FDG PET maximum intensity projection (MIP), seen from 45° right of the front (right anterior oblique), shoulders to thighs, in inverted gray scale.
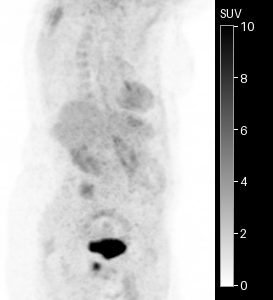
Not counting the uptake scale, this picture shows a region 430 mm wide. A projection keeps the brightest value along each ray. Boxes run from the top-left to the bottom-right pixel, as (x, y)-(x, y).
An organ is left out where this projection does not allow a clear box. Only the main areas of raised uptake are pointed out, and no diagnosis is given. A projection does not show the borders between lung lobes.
| Structure | Location | Uptake |
|---|---|---|
| heart | (95, 65)-(158, 111) | SUV up to 5.2 here |
| liver | (51, 95)-(152, 152) | around SUV 2.7 as projected |
| left kidney | (106, 128)-(141, 177) | SUV up to 5.2 here |
| right kidney | (63, 137)-(104, 177) | SUV up to 4.6 here |
| bladder | (85, 233)-(129, 261) | peak above the display maximum of SUV 10 |
A focus of increased uptake lies at the level of the lower neck or upper chest, 14 cm right of the midline, at (50, 7)-(63, 26); SUV up to 4.2 here.
Further increased uptake at (81, 184)-(93, 195) and (90, 262)-(102, 272) (brightest of these: SUV up to 9.2 here) lies outside the named organs, though on this projection it may overlap them.